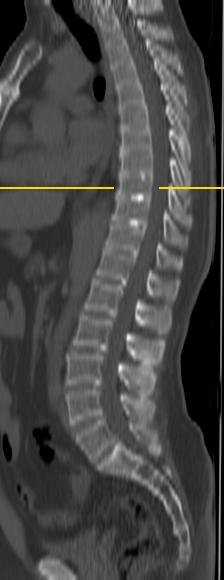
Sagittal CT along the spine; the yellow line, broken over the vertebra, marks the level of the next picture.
The line crosses the T9 vertebral body.
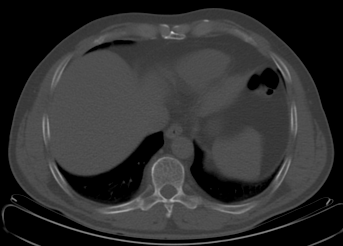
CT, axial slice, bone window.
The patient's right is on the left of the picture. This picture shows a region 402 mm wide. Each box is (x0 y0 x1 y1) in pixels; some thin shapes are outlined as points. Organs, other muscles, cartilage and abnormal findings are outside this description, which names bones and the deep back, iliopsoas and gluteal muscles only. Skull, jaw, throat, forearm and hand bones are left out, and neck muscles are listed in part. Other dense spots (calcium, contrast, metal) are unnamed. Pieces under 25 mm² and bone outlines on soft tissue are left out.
| Structure | Location |
|---|---|
| part of T8 | (164 204 172 213) |
| T9 vertebra | (141 157 196 210) |
| left 6th rib | (273 55 290 82) |
| left 7th rib | (291 106 296 136) |
| left 8th rib | (273 159 290 191) |
| left 9th rib | outline 194,195 217,205 239,206 250,203 252,206 240,213 225,212 199,203 |
| right 6th rib | (51 58 68 88) |
| right 7th rib | (43 116 49 144) |
| right 8th rib | (50 164 70 195) |
| right 9th rib | outline 141,195 144,198 137,208 112,213 100,211 105,208 123,205 and (147 185 151 190) |
| sternum | (162 29 184 39) |
| left deep back muscles | (174 206 218 225) |
| right deep back muscles | (125 206 164 225) |